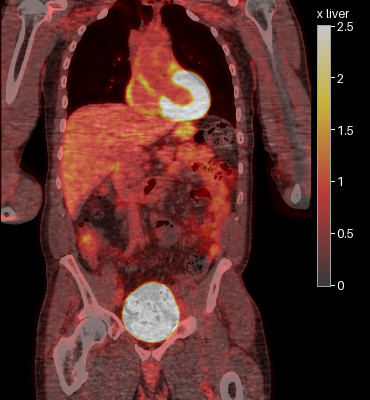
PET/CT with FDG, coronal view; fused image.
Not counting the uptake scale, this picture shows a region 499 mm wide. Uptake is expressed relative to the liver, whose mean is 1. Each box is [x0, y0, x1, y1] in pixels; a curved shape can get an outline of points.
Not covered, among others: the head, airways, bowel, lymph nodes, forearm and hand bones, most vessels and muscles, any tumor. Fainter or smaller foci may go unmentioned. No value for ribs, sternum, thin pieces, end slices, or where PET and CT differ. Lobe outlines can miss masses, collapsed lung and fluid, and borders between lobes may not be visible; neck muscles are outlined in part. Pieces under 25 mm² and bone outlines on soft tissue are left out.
The plane lies in the middle of the trunk.
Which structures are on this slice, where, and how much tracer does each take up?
Urinary bladder [130, 321, 170, 339]: peak over 2.5 x liver, where the scale ends. Liver [61, 105, 174, 220]: here 1.0 times the whole liver's mean. Left lower lobe at [229, 122, 235, 126]. Right lower lobe: [67, 104, 90, 115]. The right middle lobe is at [66, 72, 130, 109], mean uptake 0.2 times the liver's. The left upper lobe is at [161, 4, 235, 122], mean uptake 0.2 times the liver's. Right upper lobe, [67, 0, 139, 81], mean uptake 0.2 times the liver's. The pancreas is at [122, 158, 140, 184] and [158, 148, 174, 163], mean uptake 0.8 times the liver's. The stomach is at [173, 125, 195, 141], mean uptake 1.4 times the liver's. Myocardium outline 180,79 192,79 206,89 208,103 201,115 192,116 191,118 169,115 161,106 160,97 172,110 180,111 181,113 193,113 200,106 202,103 200,89 190,83 177,83: over 2.5 x liver, where the scale ends. Right atrium [126, 76, 158, 112]: mean uptake 1.0 times the liver's. The left ventricle is at [160, 84, 201, 112], mean uptake 2.0 times the liver's. The aorta is at [138, 31, 167, 88] and [127, 204, 139, 231], mean uptake 0.8 times the liver's. The left common iliac artery is at [136, 229, 143, 247]. Left iliac artery at [177, 299, 182, 305]. Right common iliac artery, [124, 230, 137, 255], mean uptake 0.7 times the liver's. Right iliac artery at [117, 289, 121, 294]. The left external iliac or femoral vein is at [174, 305, 182, 317]. The right iliac vein is at [115, 295, 121, 305]. Inferior vena cava at [121, 227, 123, 232]. Portal and splenic vein at [107, 152, 135, 162]. The pulmonary artery is at [153, 47, 170, 65], mean uptake 0.9 times the liver's. Left gluteus medius, [226, 277, 248, 317], mean uptake 0.3 times the liver's. Right gluteus medius [46, 274, 67, 337]: mean uptake 0.3 times the liver's. The left gluteus minimus is at [218, 277, 234, 321], mean uptake 0.4 times the liver's. The right gluteus minimus is at [63, 271, 79, 330], mean uptake 0.4 times the liver's. Left iliopsoas, outline 213,270 215,270 215,274 205,297 203,320 204,327 207,330 219,331 225,340 223,355 217,364 210,364 208,361 204,341 200,339 200,325 197,323 197,318 195,315 188,314 185,311 182,301 182,284 188,289 192,289, mean uptake 0.4 times the liver's. Right iliopsoas, [79, 265, 114, 310], mean uptake 0.4 times the liver's. Left hip bone, outline 186,318 194,318 194,330 184,337 175,337 160,357 158,359 154,358 153,350 171,335 180,321 184,321, mean uptake 0.6 times the liver's. Left ilium outline 222,258 228,259 231,264 220,275 215,304 212,310 207,311 209,289 216,274 216,268: mean uptake 0.5 times the liver's. The right ilium and acetabulum are at outline 65,255 71,255 74,259 97,304 105,311 115,315 123,325 123,335 113,339 108,335 108,328 104,327 98,320 83,320 80,317 80,312 84,307 82,295 76,278 64,264 60,263 61,258, mean uptake 0.4 times the liver's. Right pubic bone at [135, 344, 149, 359]. Left femur [220, 371, 242, 399]: mean uptake 0.2 times the liver's. Right femur, [53, 318, 105, 395], mean uptake 0.2 times the liver's. Left humerus, [245, 0, 274, 62] and [291, 185, 299, 203], mean uptake 0.1 times the liver's. The right humerus is at outline 23,0 40,0 45,7 47,20 41,22 34,32 17,90 11,102 7,103 5,99 7,78 21,30 18,6, mean uptake 0.2 times the liver's. Left scapula at [228, 0, 237, 5]. Right scapula, [44, 0, 66, 21], mean uptake 0.6 times the liver's. Right ribs: [97, 10, 107, 18] and [77, 26, 84, 34] and [69, 42, 76, 50] and [63, 59, 69, 68] and [62, 76, 65, 87] and [63, 97, 67, 107] and [60, 120, 64, 131] and [58, 147, 62, 159] and [56, 177, 59, 188]. The left ribs are at [186, 10, 198, 21] and [210, 26, 217, 36] and [222, 45, 228, 55] and [229, 64, 234, 75] and [233, 86, 237, 97] and [235, 108, 240, 119] and [237, 132, 242, 143] and [239, 164, 242, 173] and [237, 192, 241, 203].
On PET there is increased uptake at [122, 283, 178, 340], in or next to the urinary bladder (peak over 2.5 x liver, where the scale ends). The bladder's uptake reaches beyond its CT outline.